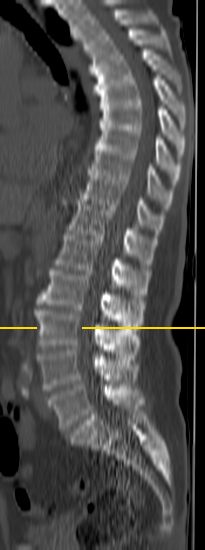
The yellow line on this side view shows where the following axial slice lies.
The line crosses the L3 vertebral body.
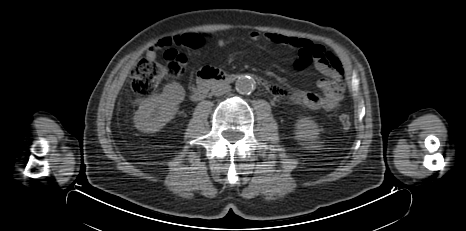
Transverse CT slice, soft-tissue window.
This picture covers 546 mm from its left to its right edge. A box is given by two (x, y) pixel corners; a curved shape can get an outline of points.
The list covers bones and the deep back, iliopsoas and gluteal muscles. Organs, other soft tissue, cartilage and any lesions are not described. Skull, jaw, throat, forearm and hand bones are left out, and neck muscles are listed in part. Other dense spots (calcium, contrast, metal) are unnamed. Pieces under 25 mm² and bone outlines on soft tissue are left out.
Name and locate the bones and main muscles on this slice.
| Structure | Location |
|---|---|
| part of L2 | (228, 169)-(236, 181) and (218, 145)-(225, 156) |
| L3 vertebra | (190, 97)-(261, 160) |
| left deep back muscles | (238, 151)-(290, 197) |
| right deep back muscles | (169, 151)-(225, 195) |
| left psoas | (253, 101)-(276, 139) |
| right psoas | (187, 102)-(210, 137) |